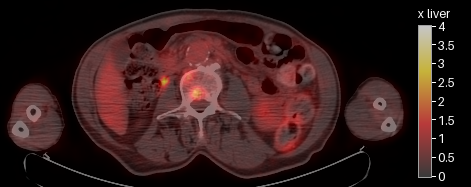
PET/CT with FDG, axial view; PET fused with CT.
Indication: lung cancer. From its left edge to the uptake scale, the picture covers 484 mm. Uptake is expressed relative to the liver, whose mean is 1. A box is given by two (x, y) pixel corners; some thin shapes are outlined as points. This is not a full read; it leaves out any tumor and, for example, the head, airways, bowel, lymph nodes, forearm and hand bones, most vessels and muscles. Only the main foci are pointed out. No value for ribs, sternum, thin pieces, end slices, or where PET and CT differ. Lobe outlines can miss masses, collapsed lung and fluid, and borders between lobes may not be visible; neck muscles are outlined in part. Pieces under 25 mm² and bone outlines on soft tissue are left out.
Abdominal level.
[{"structure": "gallbladder", "location": "(109, 39)-(129, 69)", "uptake": "mean uptake 0.5 times the liver's"}, {"structure": "left kidney", "location": "(254, 102)-(277, 129)", "uptake": "mean uptake 1.1 times the liver's"}, {"structure": "liver", "location": "(95, 52)-(127, 133)", "uptake": "here 1.1 times the whole liver's mean"}, {"structure": "aorta", "location": "(186, 40)-(209, 64)", "uptake": "mean uptake 0.9 times the liver's"}, {"structure": "left deep back muscles", "location": "(206, 119)-(261, 166)", "uptake": "mean uptake 0.3 times the liver's"}, {"structure": "right deep back muscles", "location": "(141, 122)-(196, 160)", "uptake": "mean uptake 0.3 times the liver's"}, {"structure": "left psoas", "location": "(224, 76)-(248, 111)", "uptake": "mean uptake 0.2 times the liver's"}, {"structure": "right psoas", "location": "(158, 78)-(175, 110)", "uptake": "mean uptake 0.4 times the liver's away from the focus"}, {"structure": "vertebra", "location": "outline (193, 70) (211, 72) (218, 76) (220, 89) (216, 103) (239, 118) (216, 110) (202, 118) (201, 134) (199, 121) (191, 114) (181, 118) (157, 118) (182, 103) (180, 82) (184, 74)", "uptake": "mean uptake 1.0 times the liver's"}]
There is a focus of increased uptake at the edge of the right psoas (peak uptake 2.9 times the liver's mean), at (162, 78)-(167, 84).